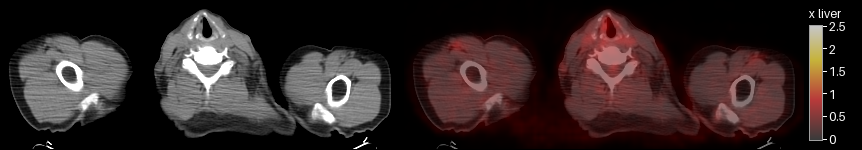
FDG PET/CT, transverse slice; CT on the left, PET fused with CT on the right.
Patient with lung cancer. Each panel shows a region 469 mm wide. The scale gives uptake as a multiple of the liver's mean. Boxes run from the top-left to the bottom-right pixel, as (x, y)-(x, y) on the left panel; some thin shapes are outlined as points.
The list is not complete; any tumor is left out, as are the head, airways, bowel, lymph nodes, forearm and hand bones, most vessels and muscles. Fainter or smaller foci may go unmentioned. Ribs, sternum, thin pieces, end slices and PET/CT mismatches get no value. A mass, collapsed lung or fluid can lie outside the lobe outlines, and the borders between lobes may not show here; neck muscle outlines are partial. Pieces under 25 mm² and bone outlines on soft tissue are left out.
Lower neck.
| Structure | Location | Uptake |
|---|---|---|
| left deep back muscles (part) | (212, 83)-(230, 105) | mean uptake 0.4 times the liver's |
| right deep back muscles (part) | (180, 81)-(199, 104) | mean uptake 0.3 times the liver's |
| left humerus | (327, 74)-(350, 106) | mean uptake 0.1 times the liver's |
| right humerus | (56, 60)-(81, 90) | mean uptake 0.2 times the liver's |
| left scapula | (316, 105)-(332, 120) | - |
| right scapula | (82, 95)-(95, 107) | - |
| cervical vertebrae (parts of two levels) | (185, 47)-(227, 63) and outline (184, 59) (192, 61) (200, 74) (208, 79) (214, 76) (226, 62) (232, 61) (233, 64) (227, 73) (220, 74) (210, 84) (204, 84) (195, 73) (183, 67) and (205, 85)-(209, 92) | - |